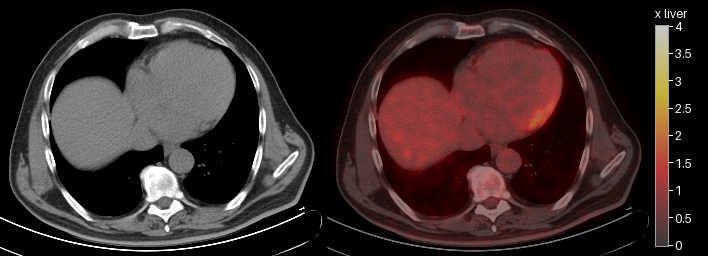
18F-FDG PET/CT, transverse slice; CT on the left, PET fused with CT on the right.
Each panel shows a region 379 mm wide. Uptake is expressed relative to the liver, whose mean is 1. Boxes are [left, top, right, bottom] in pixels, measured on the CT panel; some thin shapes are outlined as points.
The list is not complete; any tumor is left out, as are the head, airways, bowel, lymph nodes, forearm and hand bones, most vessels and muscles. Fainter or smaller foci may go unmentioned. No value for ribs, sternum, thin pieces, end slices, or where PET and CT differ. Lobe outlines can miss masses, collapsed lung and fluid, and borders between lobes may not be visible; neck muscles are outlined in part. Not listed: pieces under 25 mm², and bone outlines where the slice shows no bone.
Level of the lung bases and upper abdomen.
| Structure | Location | Uptake |
|---|---|---|
| liver | [51, 77, 133, 168] | here 1.0 times the whole liver's mean |
| left lower lobe | [184, 126, 257, 203] | mean uptake 0.3 times the liver's |
| right lower lobe | [51, 137, 163, 216] | mean uptake 0.5 times the liver's |
| right middle lobe | [51, 39, 145, 102] | mean uptake 0.2 times the liver's |
| left upper lobe | [218, 55, 259, 130] | mean uptake 0.3 times the liver's |
| myocardium | outline 207,52 220,53 229,61 236,84 233,98 224,114 208,129 196,131 195,128 219,108 226,95 229,79 224,65 216,58 207,59 170,102 167,95 188,66 | mean uptake 0.7 times the liver's |
| left atrium | [159, 109, 193, 140] | mean uptake 0.8 times the liver's |
| right atrium | [126, 72, 164, 130] | mean uptake 0.7 times the liver's |
| left ventricle | [170, 59, 228, 127] | mean uptake 0.9 times the liver's |
| right ventricle | [141, 41, 206, 96] | mean uptake 0.7 times the liver's |
| aorta | [169, 149, 195, 172] | mean uptake 0.7 times the liver's |
| inferior vena cava | [130, 124, 156, 149] | mean uptake 0.7 times the liver's |
| left deep back muscles | [170, 212, 211, 228] | mean uptake 0.3 times the liver's |
| right deep back muscles | [129, 216, 161, 232] | mean uptake 0.4 times the liver's |
| left scapula | [274, 152, 297, 175] | - |
| sternum | [130, 23, 157, 38] | - |
| vertebrae (parts of two levels) | [145, 168, 177, 200] and [171, 201, 178, 206] and outline 179,204 182,208 174,212 166,220 157,214 148,212 150,208 162,211 168,210 | - |
| right ribs | [45, 74, 53, 99] and [42, 114, 48, 137] and [46, 150, 55, 172] and [63, 191, 91, 220] and [130, 197, 149, 217] | - |
| left ribs | [207, 31, 225, 44] and [247, 66, 258, 90] and [259, 110, 265, 134] and [252, 148, 261, 174] and [225, 192, 245, 209] and [178, 192, 194, 206] | - |